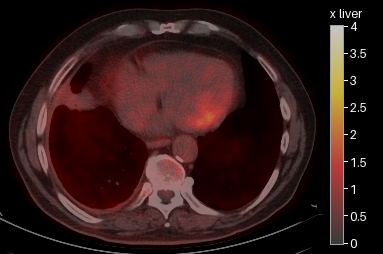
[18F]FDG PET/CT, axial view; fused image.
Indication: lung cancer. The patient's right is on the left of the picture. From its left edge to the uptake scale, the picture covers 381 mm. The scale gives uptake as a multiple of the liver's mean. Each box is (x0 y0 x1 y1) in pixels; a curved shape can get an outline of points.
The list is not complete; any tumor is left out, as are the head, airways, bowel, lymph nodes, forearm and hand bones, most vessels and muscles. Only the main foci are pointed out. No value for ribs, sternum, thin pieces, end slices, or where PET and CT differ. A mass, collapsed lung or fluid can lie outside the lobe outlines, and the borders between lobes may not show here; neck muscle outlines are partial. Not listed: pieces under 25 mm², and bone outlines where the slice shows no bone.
The slice passes through the chest.
Structures:
Lower lobe of the left lung: (192 97 281 209); about 0.3 x liver
Lower lobe of the right lung: (49 106 146 210); about 0.5 x liver
Middle lobe of the right lung: (71 65 89 92)
Upper lobe of the left lung: (244 55 276 105)
Heart muscle: outline 215,60 227,63 236,73 238,82 233,104 217,126 201,132 184,130 176,123 199,123 210,118 219,109 230,88 229,71 221,66 209,69 187,90 174,98 166,112 162,108 162,95 194,70; about 0.7 x liver
Left atrium: (156 116 172 128)
Right atrium: (114 74 154 129); about 0.7 x liver
Left ventricle: (167 67 230 123); about 0.8 x liver
Right ventricle: (136 52 214 96); about 0.5 x liver
Aorta: (172 135 198 161); about 0.6 x liver
IVC: (133 124 145 131)
Left paraspinal muscles: (171 209 210 229); about 0.4 x liver
Right paraspinal muscles: (118 209 161 228); about 0.4 x liver
Sternum: (154 23 179 33)
Vertebrae (parts of two levels): (147 155 185 201) and outline 149,200 165,206 180,201 182,203 172,208 165,216 158,208 149,205; about 0.6 x liver
Right ribs: outline 72,58 74,63 60,80 56,88 53,91 49,91 58,72 and (37 106 45 134) and (38 147 47 172) and (128 186 148 209) and outline 58,195 64,197 86,215 100,221 86,221 77,216 64,205
Left ribs: (259 57 276 80) and (280 99 289 119) and (281 133 288 152) and outline 275,170 278,171 277,176 267,193 254,206 242,212 259,198 and outline 189,186 193,196 204,206 214,211 214,214 200,213 190,206 182,195 183,189